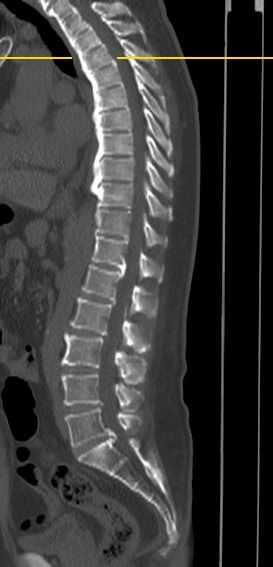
Sagittal CT along the spine; the yellow line, broken over the vertebra, marks the level of the next picture.
Level: T4.
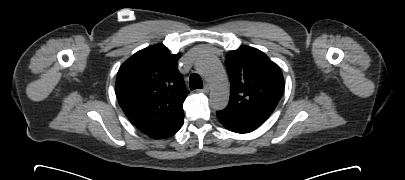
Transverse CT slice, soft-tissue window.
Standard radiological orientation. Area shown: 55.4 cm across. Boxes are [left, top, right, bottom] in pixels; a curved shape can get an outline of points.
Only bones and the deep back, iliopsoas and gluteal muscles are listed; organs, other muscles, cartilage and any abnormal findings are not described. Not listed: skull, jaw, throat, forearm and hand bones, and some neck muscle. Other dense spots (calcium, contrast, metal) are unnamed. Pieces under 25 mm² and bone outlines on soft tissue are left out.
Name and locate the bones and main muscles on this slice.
[{"structure": "T4 vertebra", "location": "[187, 97, 210, 119] and [195, 132, 204, 148] and [206, 126, 211, 130]"}, {"structure": "part of T5", "location": "[189, 124, 210, 132] and [178, 132, 189, 142] and [214, 132, 222, 138]"}, {"structure": "left 1st rib", "location": "[233, 39, 239, 49]"}, {"structure": "left 2nd rib", "location": "[250, 45, 267, 51]"}, {"structure": "left 3rd rib", "location": "[271, 58, 286, 71]"}, {"structure": "left 4th rib", "location": "[284, 76, 290, 103]"}, {"structure": "left 5th rib", "location": "outline 278,111 278,116 271,126 255,138 224,137 217,128 244,135 257,130"}, {"structure": "right 1st rib", "location": "[163, 41, 167, 46]"}, {"structure": "right 2nd rib", "location": "[132, 43, 147, 52]"}, {"structure": "right 3rd rib", "location": "[111, 62, 119, 76]"}, {"structure": "right 4th rib", "location": "[109, 86, 114, 106]"}, {"structure": "right 5th rib", "location": "[120, 117, 135, 135] and [175, 119, 188, 139]"}, {"structure": "sternum", "location": "[178, 30, 226, 45]"}, {"structure": "left humerus", "location": "[326, 47, 343, 64]"}, {"structure": "right humerus", "location": "[57, 49, 74, 66]"}, {"structure": "left scapula", "location": "outline 301,111 304,111 307,116 302,120 296,121 280,140 273,142 273,139 284,133 297,114"}, {"structure": "right scapula", "location": "outline 90,111 95,111 100,116 105,128 114,139 124,143 118,144 111,139 103,126 97,120 88,115"}, {"structure": "left deep back muscles", "location": "[204, 133, 226, 147]"}, {"structure": "right deep back muscles", "location": "[174, 136, 196, 150]"}]